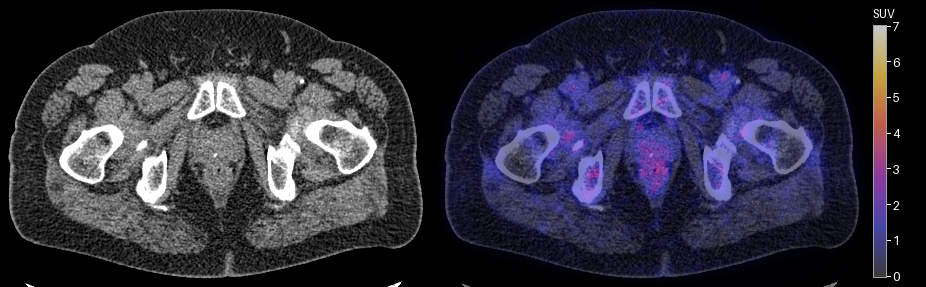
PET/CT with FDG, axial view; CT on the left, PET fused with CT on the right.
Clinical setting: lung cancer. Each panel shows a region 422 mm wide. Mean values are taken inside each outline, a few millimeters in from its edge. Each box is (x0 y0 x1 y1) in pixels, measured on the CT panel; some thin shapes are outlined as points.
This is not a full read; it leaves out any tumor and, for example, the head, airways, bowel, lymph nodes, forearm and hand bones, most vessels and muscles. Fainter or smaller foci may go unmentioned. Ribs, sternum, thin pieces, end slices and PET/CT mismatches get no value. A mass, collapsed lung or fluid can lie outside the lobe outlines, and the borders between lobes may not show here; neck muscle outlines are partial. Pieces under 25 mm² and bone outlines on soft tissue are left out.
Pelvic level.
The left femoral vein is at (280 78 285 85). The right femoral vein is at (140 80 150 90). The left gluteus maximus is at (249 171 384 247), SUVmean 0.5. The right gluteus maximus is at (54 182 200 253), SUVmean 0.5. Left iliopsoas (303 85 333 110): SUVmean 0.9. The right iliopsoas is at (95 89 125 117), SUVmean 1.0. Left ischium, (268 138 299 204), SUVmean 1.5. The left hip bone is at (217 78 245 117), SUVmean 1.5. Right ischium (137 151 167 208): SUVmean 1.8. The right pubic bone is at (188 80 213 119), SUVmean 1.6. Left femur, (302 118 376 173) and (288 129 295 142), SUVmean 0.8. The right femur is at (60 123 125 183), SUVmean 0.7.